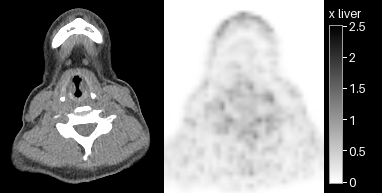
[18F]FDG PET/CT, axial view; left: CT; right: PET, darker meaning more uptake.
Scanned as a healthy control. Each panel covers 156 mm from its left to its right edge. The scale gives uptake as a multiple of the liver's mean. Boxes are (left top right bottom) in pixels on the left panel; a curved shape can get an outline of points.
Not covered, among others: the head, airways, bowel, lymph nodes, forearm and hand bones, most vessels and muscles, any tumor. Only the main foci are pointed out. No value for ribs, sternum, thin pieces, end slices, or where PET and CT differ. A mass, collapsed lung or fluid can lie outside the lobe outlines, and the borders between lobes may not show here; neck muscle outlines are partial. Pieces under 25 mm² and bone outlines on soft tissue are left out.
Level of the middle cervical spine.
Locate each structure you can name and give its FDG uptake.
| Structure | Location | Uptake |
|---|---|---|
| left deep back muscles (part) | (95 141 114 160) | mean uptake 0.4 times the liver's |
| right deep back muscles (part) | (54 145 77 161) | - |
| cervical vertebrae (parts of two levels) | (75 107 88 110) and outline 94,110 100,110 97,116 101,119 112,114 116,116 110,122 110,130 100,133 91,142 90,152 85,158 85,147 71,136 61,135 57,124 67,124 68,114 85,116 | - |